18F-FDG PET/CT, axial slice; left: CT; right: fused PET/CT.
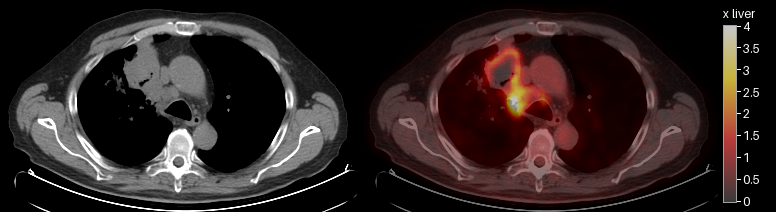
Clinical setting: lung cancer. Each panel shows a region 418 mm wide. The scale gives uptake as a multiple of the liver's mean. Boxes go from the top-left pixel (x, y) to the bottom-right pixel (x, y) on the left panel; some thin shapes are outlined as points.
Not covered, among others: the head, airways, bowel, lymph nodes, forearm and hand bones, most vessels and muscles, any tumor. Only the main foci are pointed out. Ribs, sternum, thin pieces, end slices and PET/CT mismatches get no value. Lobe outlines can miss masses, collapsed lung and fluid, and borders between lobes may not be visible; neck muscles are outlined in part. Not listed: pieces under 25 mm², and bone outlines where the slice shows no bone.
Chest.
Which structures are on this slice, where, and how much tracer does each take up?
Anatomy and uptake:
- Left lower lobe: (199, 148) to (249, 171)
- Right lower lobe: (96, 134) to (167, 164); mean uptake 0.4 times the liver's
- Left upper lobe: (191, 36) to (285, 162); mean uptake 0.2 times the liver's
- Right upper lobe: (77, 46) to (171, 147) and (155, 36) to (167, 40); mean uptake 0.4 times the liver's
- Aorta: (171, 56) to (204, 95) and (194, 123) to (217, 150); mean uptake 0.8 times the liver's
- Left deep back muscles: (182, 174) to (208, 189); mean uptake 0.4 times the liver's
- Right deep back muscles: (146, 173) to (173, 187); mean uptake 0.4 times the liver's
- Left scapula: outline (310, 126) (318, 128) (318, 131) (304, 136) (300, 140) (297, 150) (290, 157) (276, 166) (271, 166) (280, 162) (296, 149) (301, 132) and (253, 167) to (269, 182)
- Right scapula: outline (44, 118) (53, 121) (60, 142) (71, 152) (92, 162) (103, 178) (97, 178) (96, 170) (87, 160) (70, 153) (62, 147) (54, 130) (39, 122) (39, 119)
- Sternum: (172, 22) to (199, 35)
- Vertebrae (parts of two levels): (172, 130) to (189, 140) and (147, 136) to (204, 176) and (175, 177) to (180, 191)
- Right ribs: (125, 36) to (137, 46) and (86, 56) to (100, 70) and (69, 93) to (76, 114) and outline (78, 137) (81, 137) (98, 154) (102, 162) (111, 168) (108, 169) (100, 165) (85, 149)
- Left ribs: (267, 56) to (279, 71) and (286, 91) to (292, 108) and (268, 126) to (286, 157) and (191, 152) to (197, 160)
An area of increased uptake lies in the chest, right of the midline, next to the right upper lobe, covering (124, 48) to (174, 118); peak above 4 times the liver's mean, the top of the scale. There is a focus of increased uptake in the chest, near the midline, next to the aorta (peak uptake 2.2 times the liver's mean), at (176, 90) to (187, 105).